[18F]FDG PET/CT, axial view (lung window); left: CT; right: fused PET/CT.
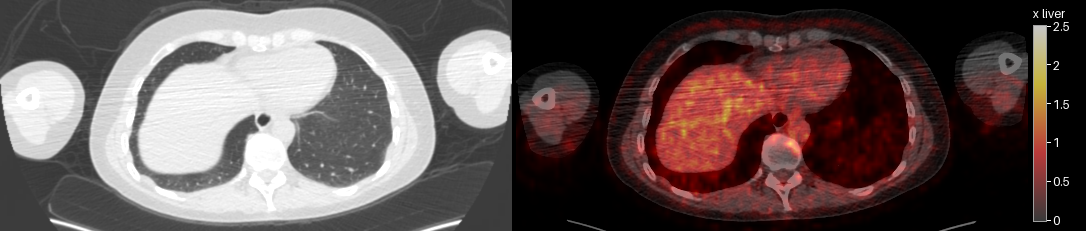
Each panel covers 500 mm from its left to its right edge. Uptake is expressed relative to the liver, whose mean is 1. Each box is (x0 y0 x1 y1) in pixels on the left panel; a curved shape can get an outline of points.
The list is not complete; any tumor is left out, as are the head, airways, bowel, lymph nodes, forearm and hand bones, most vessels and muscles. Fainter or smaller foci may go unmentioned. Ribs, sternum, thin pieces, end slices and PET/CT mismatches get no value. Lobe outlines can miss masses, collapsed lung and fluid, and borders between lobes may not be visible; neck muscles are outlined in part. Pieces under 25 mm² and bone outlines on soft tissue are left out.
Level of the lung bases and upper abdomen.
| Structure | Location | Uptake |
|---|---|---|
| liver | (143 66 244 170) | mean uptake on this slice 1.0 times the whole liver's mean |
| lower lobe of the left lung | (287 57 392 187) | about 0.3 x liver |
| lower lobe of the right lung | outline 153,68 174,69 155,92 145,121 140,125 140,157 153,171 163,174 205,171 218,160 227,132 242,118 254,115 257,131 246,137 240,170 225,183 186,193 159,187 136,170 129,140 138,92 | about 0.3 x liver |
| middle lobe of the right lung | (155 42 234 68) | about 0.1 x liver |
| upper lobe of the left lung | (321 42 360 70) | - |
| heart muscle | outline 314,47 323,47 333,56 336,64 333,80 319,99 305,108 281,105 277,92 284,78 295,61 | - |
| left ventricle | (294 53 330 95) | about 0.6 x liver |
| right ventricle | (241 47 308 92) | about 0.6 x liver |
| aorta | (272 118 294 142) | about 0.8 x liver |
| IVC | (227 95 257 116) | about 1.0 x liver |
| left paraspinal muscles | (274 186 328 208) | about 0.3 x liver |
| right paraspinal muscles | (206 187 263 209) | about 0.3 x liver |
| left humerus | (482 53 505 74) | about 0.0 x liver |
| right humerus | (16 88 39 109) | about 0.2 x liver |
| sternum | (255 43 264 49) | - |
| vertebrae (parts of two levels) | (246 135 282 168) and (272 172 283 182) and (251 175 260 182) and (249 181 283 209) | - |
| right ribs | (151 49 166 63) and (134 78 142 92) and (126 109 134 126) and (121 133 128 152) and (127 163 139 180) and (157 187 185 200) | - |
| left ribs | (352 47 374 66) and (385 78 393 94) and (391 101 397 117) and (394 127 399 143) and (372 161 388 180) and (334 186 356 194) | - |